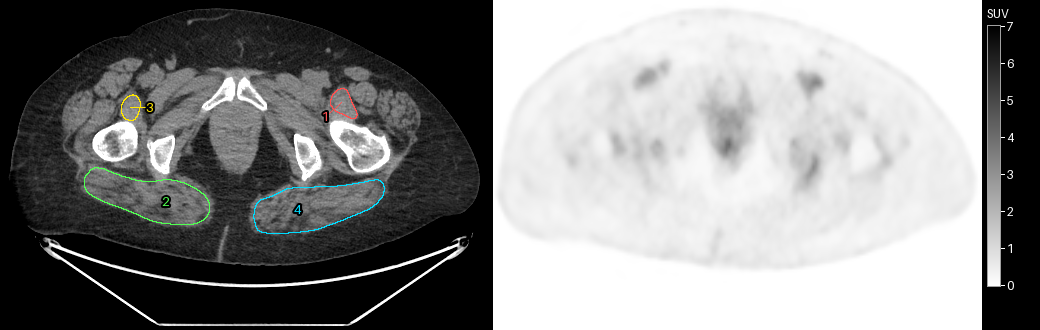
PET/CT with FDG, axial view; CT on the left, PET in inverted gray scale on the right.
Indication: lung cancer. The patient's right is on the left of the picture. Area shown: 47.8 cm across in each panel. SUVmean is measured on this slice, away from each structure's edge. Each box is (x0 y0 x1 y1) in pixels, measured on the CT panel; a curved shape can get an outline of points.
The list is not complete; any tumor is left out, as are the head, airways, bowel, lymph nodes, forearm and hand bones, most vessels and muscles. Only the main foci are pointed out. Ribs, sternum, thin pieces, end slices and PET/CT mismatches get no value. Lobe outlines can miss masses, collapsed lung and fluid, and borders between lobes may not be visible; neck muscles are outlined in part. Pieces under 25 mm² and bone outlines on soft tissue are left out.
Pelvis.
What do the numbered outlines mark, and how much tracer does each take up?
1: left iliopsoas, SUVmean 0.6
2: right gluteus maximus, SUVmean 0.6
3: right iliopsoas, SUVmean 0.8
4: left gluteus maximus, SUVmean 0.6
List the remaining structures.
Left femoral artery: (321 75 327 83)
Left ischium: (294 134 320 179); SUVmean 1.6
Left pubic bone: (237 77 266 111); SUVmean 1.3
Right ischium: (149 136 174 173); SUVmean 1.5
Right pubic bone: (201 77 234 113); SUVmean 1.3
Left femur: (329 118 389 172); SUVmean 0.7
Right femur: (92 121 137 161); SUVmean 0.9